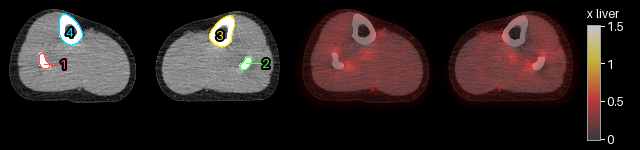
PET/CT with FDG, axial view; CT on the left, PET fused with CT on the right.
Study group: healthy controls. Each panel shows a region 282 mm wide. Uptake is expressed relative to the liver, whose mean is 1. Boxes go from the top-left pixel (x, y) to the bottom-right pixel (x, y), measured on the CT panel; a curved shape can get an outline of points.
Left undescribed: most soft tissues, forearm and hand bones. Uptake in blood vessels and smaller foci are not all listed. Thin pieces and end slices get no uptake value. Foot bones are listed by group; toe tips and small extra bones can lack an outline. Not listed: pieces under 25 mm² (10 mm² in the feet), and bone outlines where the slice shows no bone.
Lower legs.
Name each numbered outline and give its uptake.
1: right fibula
2: left fibula
3: left tibia, mean uptake 0.1 times the liver's
4: right tibia, mean uptake 0.1 times the liver's